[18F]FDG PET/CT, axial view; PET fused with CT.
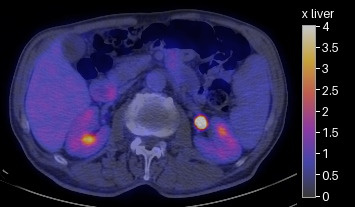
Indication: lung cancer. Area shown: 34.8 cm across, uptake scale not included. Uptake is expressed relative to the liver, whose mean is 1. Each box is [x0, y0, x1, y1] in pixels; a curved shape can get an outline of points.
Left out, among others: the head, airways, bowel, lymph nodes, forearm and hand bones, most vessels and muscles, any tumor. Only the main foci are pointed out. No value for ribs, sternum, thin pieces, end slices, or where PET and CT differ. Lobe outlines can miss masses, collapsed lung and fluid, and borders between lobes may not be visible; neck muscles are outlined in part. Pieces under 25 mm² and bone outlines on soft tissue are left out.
Abdomen.
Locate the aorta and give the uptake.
At [146, 70, 165, 90]; mean uptake 0.8 times the liver's.
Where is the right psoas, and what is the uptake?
At [109, 111, 122, 141]; mean uptake 0.3 times the liver's.
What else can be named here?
Left kidney: [193, 117, 236, 160]; mean uptake 1.4 times the liver's
Right kidney: [65, 106, 108, 156]; mean uptake 1.4 times the liver's
Left deep back muscles: [152, 155, 216, 188]; mean uptake 0.3 times the liver's
Spleen: [230, 64, 269, 147]; mean uptake 0.7 times the liver's
Left psoas: [176, 117, 189, 145]
Pancreas: [110, 59, 143, 83]; mean uptake 0.6 times the liver's
Gallbladder: [61, 34, 85, 61]; mean uptake 0.4 times the liver's
Right deep back muscles: [74, 154, 141, 185]; mean uptake 0.3 times the liver's
Inferior vena cava: [119, 83, 131, 92]
Vertebrae (parts of two levels): [129, 94, 173, 113] and outline 128,124 136,129 155,132 171,131 171,133 164,136 136,134 128,127 and [131, 138, 140, 149] and [160, 142, 165, 151] and outline 138,146 142,146 148,151 153,148 158,148 160,151 159,156 153,156 149,162 147,179 144,178 145,158 142,154 136,152
Right ribs: [22, 122, 28, 129] and [55, 156, 66, 164]
Liver: [25, 38, 90, 151]; here 1.0 times the whole liver's mean
Left rib: [236, 160, 244, 165]
Increased uptake in or close to the left kidney lies at [194, 115, 207, 129] and [218, 127, 225, 135]; highest among them: peak above 4 times the liver's mean, the top of the scale. On PET there is increased uptake at [81, 134, 95, 144], in or next to the right kidney (peak uptake 3.7 times the liver's mean).